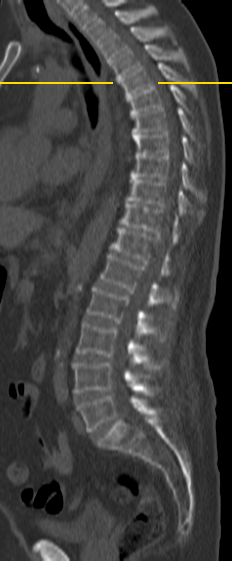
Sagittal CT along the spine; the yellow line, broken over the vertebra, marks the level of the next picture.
The slice is at T5.
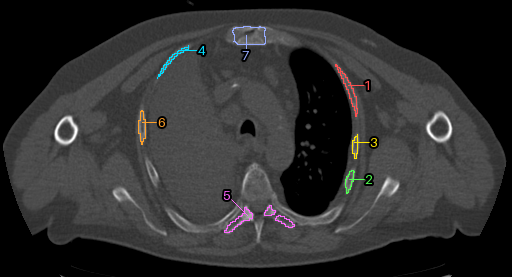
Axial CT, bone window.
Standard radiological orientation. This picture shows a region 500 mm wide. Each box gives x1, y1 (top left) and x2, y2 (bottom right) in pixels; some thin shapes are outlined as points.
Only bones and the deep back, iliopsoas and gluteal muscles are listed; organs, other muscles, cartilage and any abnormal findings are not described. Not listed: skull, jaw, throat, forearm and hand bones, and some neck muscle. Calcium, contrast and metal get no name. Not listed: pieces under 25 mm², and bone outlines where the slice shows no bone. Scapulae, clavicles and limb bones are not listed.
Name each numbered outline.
1: left 3rd rib
2: left 5th rib
3: left 4th rib
4: right 3rd rib
5: T6 vertebra
6: right 4th rib
7: sternum
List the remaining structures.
T5 vertebra: x1=241 y1=164 x2=274 y2=200 and x1=255 y1=219 x2=263 y2=238
Left 6th rib: outline 275,197 283,207 301,217 320,216 337,207 340,210 330,223 304,224 294,222 279,212 273,203
Right 5th rib: x1=146 y1=159 x2=159 y2=187
Right 6th rib: outline 237,203 240,206 239,212 223,229 207,232 184,230 166,210 168,208 197,227 209,228 209,224 220,221
Left deep back muscles: x1=264 y1=222 x2=294 y2=241
Right deep back muscles: x1=218 y1=224 x2=253 y2=246